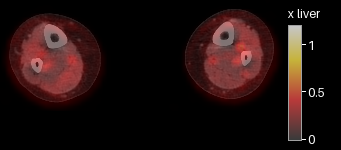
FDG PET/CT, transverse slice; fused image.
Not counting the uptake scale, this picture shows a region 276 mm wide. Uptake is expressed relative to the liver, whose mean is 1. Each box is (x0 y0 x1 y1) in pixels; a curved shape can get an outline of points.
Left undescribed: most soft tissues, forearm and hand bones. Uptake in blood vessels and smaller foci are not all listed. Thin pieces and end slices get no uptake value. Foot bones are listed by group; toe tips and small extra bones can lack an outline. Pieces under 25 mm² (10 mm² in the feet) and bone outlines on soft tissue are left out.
The slice passes through the lower legs.
| Structure | Location | Uptake |
|---|---|---|
| left fibula | (241 50 251 65) | - |
| right fibula | (31 58 42 72) | - |
| left tibia | (213 21 234 46) | mean uptake 0.1 times the liver's |
| right tibia | (43 24 66 48) | mean uptake 0.1 times the liver's |